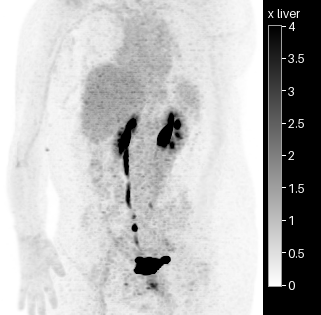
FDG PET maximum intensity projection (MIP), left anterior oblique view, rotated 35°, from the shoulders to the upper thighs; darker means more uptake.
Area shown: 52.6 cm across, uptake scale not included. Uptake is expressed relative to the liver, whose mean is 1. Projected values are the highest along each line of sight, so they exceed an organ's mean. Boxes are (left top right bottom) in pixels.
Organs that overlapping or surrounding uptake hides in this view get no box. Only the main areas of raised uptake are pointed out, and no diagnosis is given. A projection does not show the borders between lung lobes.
Visible uptake, head to foot:
- Heart: (112 38 174 81); up to 1.6 x liver
- Spleen: (169 72 203 108); around 0.9 on the scale as projected
- Left kidney: (154 101 192 156); peak above the display maximum of 4 x liver
- Right kidney: (107 102 144 163); peak above the display maximum of 4 x liver
- Bladder: (131 255 171 279); peak above the display maximum of 4 x liver
Further increased uptake at (124 182 131 209), (145 279 158 291) and (131 222 138 232) (brightest of these: peak above the display maximum of 4 x liver) lies outside the named organs, though on this projection it may overlap them. There is also increased uptake at (134 256 142 259) on this projection (peak above the display maximum of 4 x liver).